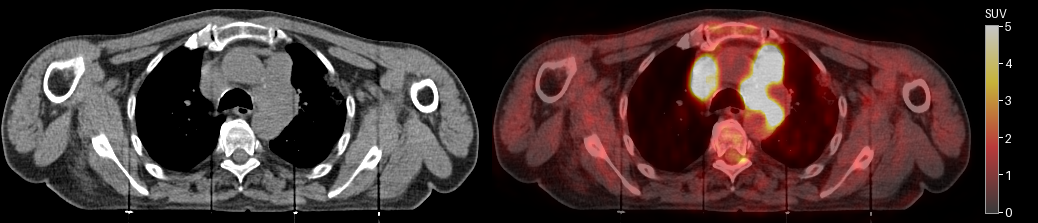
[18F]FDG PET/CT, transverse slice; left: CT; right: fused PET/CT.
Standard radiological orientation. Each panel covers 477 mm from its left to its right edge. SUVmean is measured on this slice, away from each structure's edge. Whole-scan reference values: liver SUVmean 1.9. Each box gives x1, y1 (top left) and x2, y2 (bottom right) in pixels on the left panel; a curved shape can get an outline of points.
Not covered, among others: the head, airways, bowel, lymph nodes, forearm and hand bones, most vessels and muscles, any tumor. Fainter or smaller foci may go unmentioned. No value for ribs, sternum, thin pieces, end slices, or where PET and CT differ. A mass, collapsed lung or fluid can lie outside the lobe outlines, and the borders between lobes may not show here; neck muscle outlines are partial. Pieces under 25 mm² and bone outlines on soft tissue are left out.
The slice passes through the chest.
| Structure | Location | Uptake |
|---|---|---|
| left lower lobe | x1=271 y1=125 x2=331 y2=168 | SUVmean about 0.9, below the liver |
| left upper lobe | x1=289 y1=44 x2=345 y2=144 | SUVmean about 0.8, below the liver |
| right upper lobe | x1=135 y1=48 x2=223 y2=169 | SUVmean about 0.4, well below the liver |
| aorta | x1=223 y1=50 x2=293 y2=140 | SUVmean about 1.4 outside the focus, below the liver |
| left deep back muscles | x1=246 y1=170 x2=282 y2=191 | SUVmean about 0.9 |
| right deep back muscles | x1=201 y1=172 x2=234 y2=191 | SUVmean about 0.7 |
| left humerus | x1=411 y1=78 x2=437 y2=113 | SUVmean about 0.6 |
| right humerus | x1=44 y1=56 x2=84 y2=102 | SUVmean about 0.6 |
| left scapula | outline 374,145 380,149 376,165 372,169 359,171 339,193 330,196 331,191 349,180 | SUVmean about 1.5 |
| right scapula | outline 99,131 107,139 122,167 146,189 144,194 133,187 112,160 103,158 96,152 92,137 | SUVmean about 1.5 |
| sternum | x1=212 y1=22 x2=272 y2=48 | - |
| vertebrae (parts of two levels) | x1=221 y1=119 x2=250 y2=131 and x1=221 y1=130 x2=254 y2=157 and x1=221 y1=158 x2=259 y2=181 | SUVmean about 1.9 |
| right ribs | x1=184 y1=38 x2=193 y2=49 and x1=147 y1=53 x2=162 y2=72 and x1=127 y1=96 x2=134 y2=118 and x1=132 y1=135 x2=140 y2=155 and x1=217 y1=143 x2=220 y2=152 and x1=146 y1=164 x2=165 y2=178 | - |
| left ribs | x1=317 y1=52 x2=333 y2=72 and x1=346 y1=96 x2=353 y2=117 and x1=338 y1=133 x2=348 y2=154 and x1=308 y1=164 x2=330 y2=178 | - |
An area of increased uptake lies at the edge of the aorta, covering x1=246 y1=42 x2=292 y2=126; peak over SUV 5, where the scale ends. A focus of increased uptake lies in the chest, right of the midline, next to the right upper lobe and the aorta, at x1=196 y1=53 x2=226 y2=101; peak over SUV 5, where the scale ends.